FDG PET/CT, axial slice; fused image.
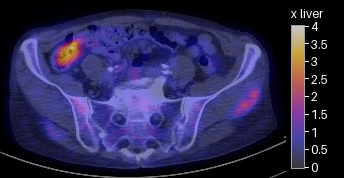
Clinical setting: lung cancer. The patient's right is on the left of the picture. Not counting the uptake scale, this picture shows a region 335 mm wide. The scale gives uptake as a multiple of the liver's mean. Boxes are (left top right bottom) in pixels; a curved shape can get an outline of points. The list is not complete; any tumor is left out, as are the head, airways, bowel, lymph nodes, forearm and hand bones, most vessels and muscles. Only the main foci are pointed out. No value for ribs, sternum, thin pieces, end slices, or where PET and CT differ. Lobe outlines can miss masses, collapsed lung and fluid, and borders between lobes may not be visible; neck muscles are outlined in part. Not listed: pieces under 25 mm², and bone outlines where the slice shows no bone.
The slice passes through the pelvis.
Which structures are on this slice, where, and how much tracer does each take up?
On this slice:
- Left iliac artery: (161 65 170 73)
- Right iliac artery: (107 66 119 71)
- Left iliac vein: (145 67 169 84)
- Right iliac vein: (104 72 111 82)
- Right paraspinal muscles: (107 151 121 157)
- Left gluteus maximus: (197 121 233 146); about 0.4 x liver
- Right gluteus maximus: (43 124 80 151); about 0.7 x liver
- Left gluteus medius: outline 259,66 264,70 264,80 252,105 210,125 200,126 209,105 247,81; about 0.7 x liver
- Right gluteus medius: (17 66 73 128); about 0.5 x liver
- Left iliacus muscle: outline 238,57 241,59 239,71 229,82 201,94 191,92 195,84 225,74; about 0.4 x liver
- Left psoas muscle: (170 57 194 83); about 0.4 x liver
- Right iliacus muscle: outline 42,62 52,74 65,75 80,83 83,93 71,93 50,79 43,72; about 0.6 x liver
- Right psoas muscle: (82 56 104 81); about 0.5 x liver
- Left iliac bone: outline 248,43 257,46 260,52 251,71 204,105 193,142 189,147 180,150 178,127 185,120 183,110 186,98 205,97 228,85 242,66; about 0.9 x liver
- Right iliac bone: outline 31,38 36,40 36,55 42,73 68,94 87,99 88,122 96,139 96,150 88,150 78,140 72,107 65,96 55,86 34,74 27,65 21,45; about 0.9 x liver
- Sacrum: (88 86 183 160); about 0.8 x liver
Further areas of uptake in the abdomen or pelvis: (58 41 79 64); up to 3.8 x liver.